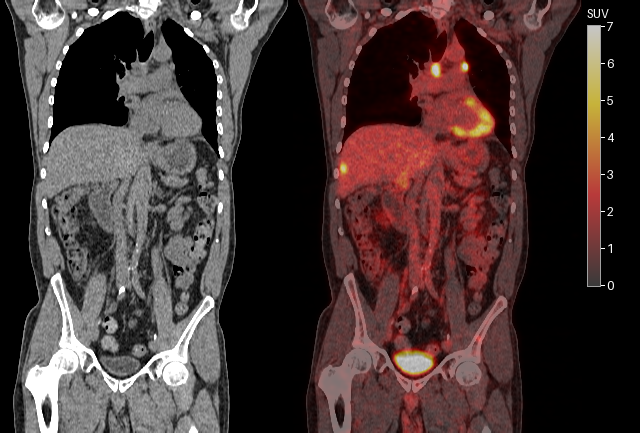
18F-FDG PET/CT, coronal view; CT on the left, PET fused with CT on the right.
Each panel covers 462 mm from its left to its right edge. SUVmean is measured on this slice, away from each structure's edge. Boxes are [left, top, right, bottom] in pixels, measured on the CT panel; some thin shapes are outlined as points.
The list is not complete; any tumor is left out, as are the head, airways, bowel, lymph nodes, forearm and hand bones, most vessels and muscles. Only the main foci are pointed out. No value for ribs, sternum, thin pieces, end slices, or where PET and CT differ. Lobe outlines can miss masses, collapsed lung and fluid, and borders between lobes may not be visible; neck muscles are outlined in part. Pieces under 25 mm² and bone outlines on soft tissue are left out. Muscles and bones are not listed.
The plane lies in the middle of the trunk.
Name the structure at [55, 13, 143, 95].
Right upper lobe, SUVmean about 0.4, well below the liver.
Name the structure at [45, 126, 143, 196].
Liver, SUVmean about 2.3.
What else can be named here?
Portal and splenic vein: [160, 176, 164, 179]
Pancreas: [163, 174, 187, 186]; SUVmean about 1.7, below the liver
Aorta: [132, 172, 148, 263] and [153, 47, 171, 61]; SUVmean about 1.9, below the liver
Left ventricle: [161, 107, 195, 132]; SUVmean about 2.7, above the liver
Right atrium: [132, 114, 152, 130]; SUVmean about 1.6, below the liver
Left common iliac vein: [125, 277, 130, 288]
Inferior vena cava: [112, 189, 127, 269] and [126, 120, 143, 141] and [116, 165, 129, 179]; SUVmean about 1.6, below the liver
Right iliac artery: [117, 285, 124, 299] and [93, 319, 99, 329]
Left upper lobe: [163, 21, 216, 126]; SUVmean about 0.4, well below the liver
Stomach: [148, 139, 195, 173]; SUVmean about 1.8, below the liver
Myocardium: outline 175,101 188,103 198,112 202,120 202,126 194,136 169,138 160,132 159,126 170,133 188,133 196,125 195,118 190,111 178,106 172,106; SUVmean about 3.8, above the liver
Left lower lobe: [203, 124, 218, 153]
Left atrium: [136, 96, 171, 125]; SUVmean about 1.8, below the liver
Right lower lobe: [49, 92, 127, 141]; SUVmean about 0.4, well below the liver
Left external iliac artery: [154, 334, 157, 340]
Right common iliac vein: [116, 276, 124, 288]
Pulmonary artery: [122, 67, 169, 93]; SUVmean about 1.9, below the liver
Right middle lobe: outline 115,90 114,98 121,103 125,110 115,108 108,102 89,95 97,92 114,92
Right iliac vein: [92, 328, 98, 340]
Left iliac artery: [132, 270, 143, 297]
Left adrenal gland: [154, 184, 161, 198]
Left external iliac vein: [149, 339, 157, 351]
Urinary bladder: [100, 356, 139, 376]; peak over SUV 7, where the scale ends
There is a focus of increased uptake in the chest, left of the midline, next to the pulmonary artery (peak over SUV 7, where the scale ends), at [137, 62, 147, 76]. A focus of increased uptake lies in the chest, left of the midline, next to the left upper lobe and the pulmonary artery, at [167, 60, 175, 72]; peak over SUV 7, where the scale ends.
There is also increased uptake at [47, 163, 52, 173] (peak SUV 6.4 in this picture).